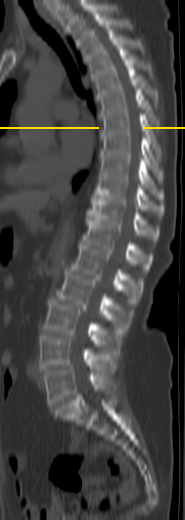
The yellow line on this side view shows where the following axial slice lies.
The line crosses the T7 vertebral body.
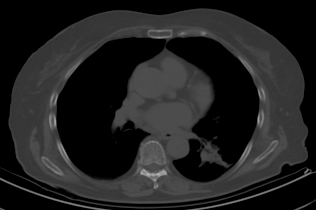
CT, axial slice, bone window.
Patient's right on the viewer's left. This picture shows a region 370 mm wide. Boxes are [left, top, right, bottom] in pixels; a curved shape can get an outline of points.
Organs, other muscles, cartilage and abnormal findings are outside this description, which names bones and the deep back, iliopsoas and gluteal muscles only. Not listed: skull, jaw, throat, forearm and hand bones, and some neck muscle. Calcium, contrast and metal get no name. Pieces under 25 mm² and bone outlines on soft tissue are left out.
Part of T6: [154, 182, 157, 187]. T7 vertebra at [140, 141, 165, 165] and [140, 170, 166, 181]. The left 4th rib is at [240, 58, 254, 75]. Left 5th rib at [258, 88, 264, 101]. The left 6th rib is at [257, 112, 263, 128]. The left 7th rib is at [234, 142, 251, 170]. Right 4th rib at [65, 61, 80, 79]. The right 5th rib is at [50, 93, 57, 107]. Right 6th rib at [49, 115, 55, 130]. Right 7th rib at [57, 141, 75, 171]. Sternum at [147, 30, 172, 38]. Left scapula: [254, 141, 277, 161]. The right scapula is at [42, 157, 62, 174]. The left deep back muscles are at [159, 178, 184, 191]. The right deep back muscles are at [125, 177, 151, 191].